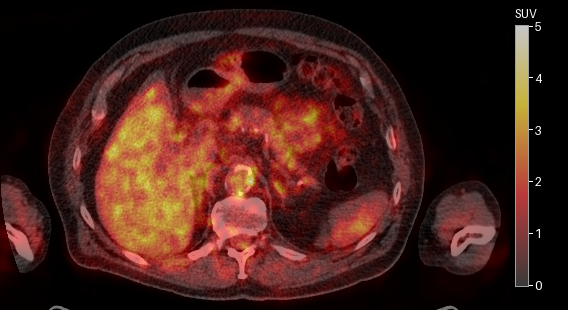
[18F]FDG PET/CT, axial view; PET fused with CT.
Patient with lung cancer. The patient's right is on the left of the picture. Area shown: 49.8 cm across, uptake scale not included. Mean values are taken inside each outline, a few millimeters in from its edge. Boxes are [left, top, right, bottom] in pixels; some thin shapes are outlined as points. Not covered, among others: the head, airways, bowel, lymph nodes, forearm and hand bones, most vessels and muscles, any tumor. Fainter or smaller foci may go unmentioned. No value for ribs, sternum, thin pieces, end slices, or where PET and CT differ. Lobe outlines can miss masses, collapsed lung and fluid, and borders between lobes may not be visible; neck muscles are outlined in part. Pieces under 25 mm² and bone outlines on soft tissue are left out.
Abdomen.
Left adrenal gland at [274, 183, 285, 202]. The right adrenal gland is at [195, 180, 200, 201]. Liver [95, 70, 217, 255]: SUVmean 2.6. The pancreas is at outline 243,105 262,108 271,114 287,158 282,161 275,158 269,144 271,136 259,127 229,127 232,111 and [291, 162, 297, 166], SUVmean 1.7. Spleen [314, 191, 387, 247]: SUVmean 1.6. The stomach is at [181, 50, 291, 110] and [281, 110, 320, 152], SUVmean 1.1. The aorta is at [224, 167, 253, 193], SUVmean 2.6. The inferior vena cava is at [186, 153, 214, 175], SUVmean 2.5. Portal and splenic vein: [304, 177, 319, 189] and [178, 134, 185, 142]. The left deep back muscles are at [248, 253, 323, 286], SUVmean 0.9. The right deep back muscles are at [167, 257, 236, 284], SUVmean 1.1. Left humerus, [451, 225, 494, 255], SUVmean 0.8. Right humerus [6, 224, 32, 259]: SUVmean 1.2. Vertebra: [210, 215, 265, 278]. Right ribs: [92, 110, 103, 119] and [74, 148, 79, 169] and [81, 207, 94, 229] and [189, 243, 215, 259] and [124, 251, 148, 264]. The left ribs are at [386, 128, 394, 149] and [394, 183, 399, 204] and [355, 234, 374, 249] and [274, 246, 303, 258].